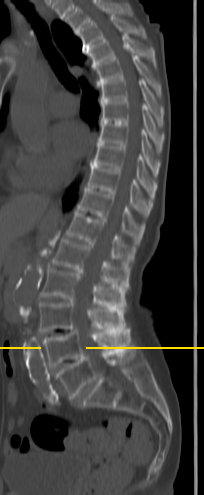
The yellow line on this side view shows where the following axial slice lies.
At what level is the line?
The slice is at L4.
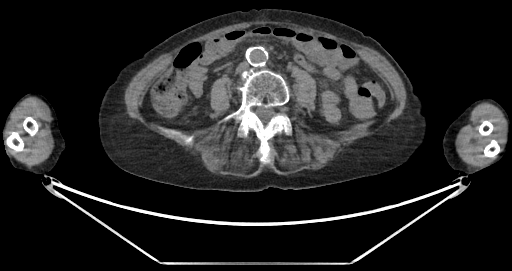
Transverse CT slice, soft-tissue window.
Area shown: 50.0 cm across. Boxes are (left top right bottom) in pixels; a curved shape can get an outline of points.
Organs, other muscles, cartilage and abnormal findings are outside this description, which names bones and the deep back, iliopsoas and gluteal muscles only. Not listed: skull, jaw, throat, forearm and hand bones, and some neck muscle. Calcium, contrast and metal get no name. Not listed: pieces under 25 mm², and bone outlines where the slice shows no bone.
Structures:
L4: (225 71 288 153)
Part of L5: (280 117 291 133) and (238 120 245 136) and (262 152 268 161)
Right iliac bone: (184 138 190 143)
Left paraspinal muscles: (273 135 333 172)
Right paraspinal muscles: (200 130 258 176)
Left psoas muscle: (293 70 314 108)
Right psoas muscle: (210 77 231 112)